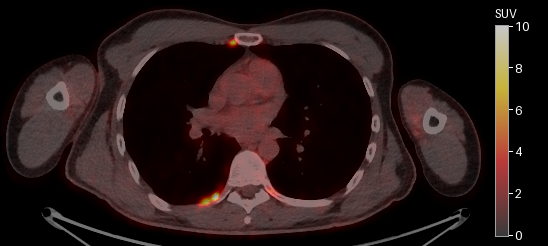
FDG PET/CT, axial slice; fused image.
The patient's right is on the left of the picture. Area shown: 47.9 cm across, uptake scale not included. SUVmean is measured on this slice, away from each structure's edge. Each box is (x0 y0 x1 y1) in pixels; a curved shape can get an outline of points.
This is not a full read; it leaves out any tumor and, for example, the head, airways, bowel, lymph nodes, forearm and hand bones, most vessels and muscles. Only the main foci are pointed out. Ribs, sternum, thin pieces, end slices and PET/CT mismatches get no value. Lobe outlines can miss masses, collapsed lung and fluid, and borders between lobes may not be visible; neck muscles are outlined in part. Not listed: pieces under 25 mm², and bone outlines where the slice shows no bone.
Chest.
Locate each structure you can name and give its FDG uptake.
Structures:
Lower lobe of the left lung: (268 125 370 199); mean SUV 0.4
Lower lobe of the right lung: (132 134 239 204); mean SUV 0.4 away from the focus
Middle lobe of the right lung: (160 106 200 134)
Upper lobe of the left lung: (251 45 371 130); mean SUV 0.3
Upper lobe of the right lung: (123 43 243 156); mean SUV 0.3
Left atrium: (226 111 265 136); mean SUV 1.3
Aorta: (221 74 251 104) and (258 138 279 160); mean SUV 1.4
Pulmonary trunk: (249 60 278 94); mean SUV 1.3
Left paraspinal muscles: (253 203 297 222); mean SUV 0.8
Right paraspinal muscles: (209 204 242 223); mean SUV 0.8
Left humerus: (423 108 445 133); mean SUV 0.3
Right humerus: (46 82 69 109); mean SUV 0.3
Sternum: (234 33 261 45)
Vertebrae (parts of three levels): (229 152 265 186) and (256 191 266 196) and (228 196 268 211) and (245 216 249 222)
Right ribs: (132 53 152 77) and (117 97 124 119) and (117 137 124 155) and (129 163 138 183) and (214 183 231 203) and (150 195 169 210)
Left ribs: (328 45 348 59) and (363 79 373 96) and (372 117 378 132) and (366 144 375 162) and (344 172 362 194) and outline 267,180 276,192 285,197 328,202 319,206 285,203 265,189
Focal uptake at the edge of the lower lobe of the right lung, at (198 187 222 206): peak above the display maximum of SUV 10.